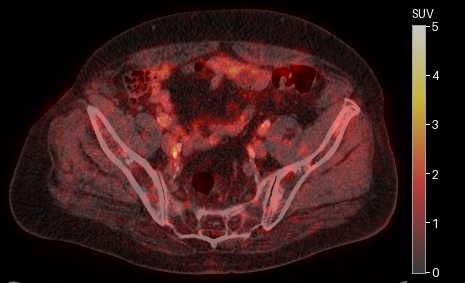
FDG PET/CT, transverse slice; fused image.
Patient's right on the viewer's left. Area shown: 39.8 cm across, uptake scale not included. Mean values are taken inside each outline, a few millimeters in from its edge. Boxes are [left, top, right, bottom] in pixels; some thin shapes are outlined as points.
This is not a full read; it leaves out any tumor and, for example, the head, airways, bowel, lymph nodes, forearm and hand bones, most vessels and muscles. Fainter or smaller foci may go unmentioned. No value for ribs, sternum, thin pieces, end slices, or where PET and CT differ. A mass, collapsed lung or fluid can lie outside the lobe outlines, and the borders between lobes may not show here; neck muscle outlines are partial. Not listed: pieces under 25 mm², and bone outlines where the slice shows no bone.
Pelvis.
| Structure | Location | Uptake |
|---|---|---|
| left iliac artery | [257, 120, 270, 135] | - |
| right iliac artery | [156, 113, 170, 126] | - |
| left iliac vein | [254, 140, 267, 158] | - |
| right iliac vein | [160, 133, 173, 152] | - |
| right paraspinal muscles | [185, 242, 203, 250] | - |
| left gluteus maximus | outline 347,202 355,203 356,210 344,221 304,233 279,246 265,246 265,240 288,220 | mean SUV 0.6 |
| right gluteus maximus | outline 57,185 149,217 163,230 170,249 153,249 95,219 62,209 51,196 51,190 | mean SUV 0.5 |
| left gluteus medius | outline 362,128 366,128 372,139 366,186 340,198 291,209 297,194 307,183 340,165 353,152 | mean SUV 0.8 |
| right gluteus medius | [54, 122, 132, 199] | mean SUV 0.7 |
| left gluteus minimus | outline 354,117 360,122 360,132 353,146 336,164 313,175 313,171 339,146 348,122 | mean SUV 1.1 |
| right gluteus minimus | outline 76,113 84,114 96,144 119,168 121,176 100,169 83,149 73,122 | mean SUV 0.8 |
| left iliopsoas muscle | [264, 103, 341, 162] | mean SUV 0.8 |
| right iliopsoas muscle | [93, 97, 159, 155] | mean SUV 0.8 |
| left iliac bone | outline 345,99 352,100 360,110 350,117 335,150 304,177 283,216 270,229 264,229 262,224 273,192 274,174 303,159 321,144 341,116 | mean SUV 1.0 |
| right iliac bone | outline 88,105 106,117 116,135 143,157 158,177 164,200 163,216 158,221 125,173 100,146 88,115 | mean SUV 0.9 |
| sacrum | outline 267,177 272,177 273,181 264,207 263,223 254,227 246,238 222,239 213,247 206,239 195,236 180,238 165,223 162,180 170,198 183,205 181,216 184,223 195,228 197,217 194,211 199,208 223,211 250,202 256,196 257,182 | mean SUV 0.8 |